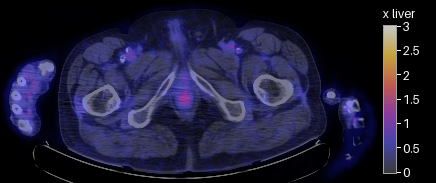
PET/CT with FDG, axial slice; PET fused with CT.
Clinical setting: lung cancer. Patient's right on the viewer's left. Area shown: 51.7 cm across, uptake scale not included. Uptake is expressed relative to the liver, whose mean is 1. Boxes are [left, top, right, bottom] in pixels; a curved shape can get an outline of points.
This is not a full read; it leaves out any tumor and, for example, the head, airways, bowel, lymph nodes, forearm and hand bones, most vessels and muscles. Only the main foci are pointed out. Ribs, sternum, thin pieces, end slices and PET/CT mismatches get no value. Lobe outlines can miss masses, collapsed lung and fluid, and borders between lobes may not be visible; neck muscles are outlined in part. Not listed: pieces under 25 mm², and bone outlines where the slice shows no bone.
Pelvis.
On this slice:
- Left gluteus maximus: [201, 105, 308, 156]; mean uptake 0.2 times the liver's
- Right gluteus maximus: [81, 124, 175, 156]; mean uptake 0.3 times the liver's
- Left iliopsoas: [244, 56, 264, 74]; mean uptake 0.3 times the liver's
- Right iliopsoas: [105, 68, 121, 85]; mean uptake 0.3 times the liver's
- Left inferior pubic (ischiopubic) ramus and ischium: outline 188,67 203,78 222,98 241,101 245,110 243,117 237,121 228,119 217,102 196,84 189,74; mean uptake 0.1 times the liver's
- Right inferior pubic (ischiopubic) ramus and ischium: outline 173,71 174,78 165,93 155,103 148,122 142,127 131,125 128,121 129,112 145,106; mean uptake 0.3 times the liver's
- Left femur: [253, 74, 293, 106]; mean uptake 0.2 times the liver's
- Right femur: [82, 85, 119, 116]; mean uptake 0.2 times the liver's